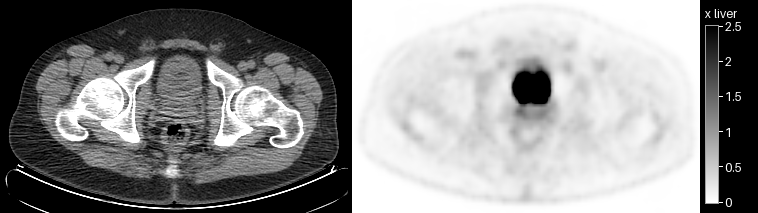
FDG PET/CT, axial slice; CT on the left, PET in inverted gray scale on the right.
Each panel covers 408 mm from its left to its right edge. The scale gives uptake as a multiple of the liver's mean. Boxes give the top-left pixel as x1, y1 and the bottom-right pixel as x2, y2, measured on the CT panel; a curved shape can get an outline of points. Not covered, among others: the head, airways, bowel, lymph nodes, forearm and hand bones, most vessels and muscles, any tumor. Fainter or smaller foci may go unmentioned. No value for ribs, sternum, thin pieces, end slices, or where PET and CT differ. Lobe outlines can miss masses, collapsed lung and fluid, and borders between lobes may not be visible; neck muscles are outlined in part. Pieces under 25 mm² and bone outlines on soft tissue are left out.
Pelvis.
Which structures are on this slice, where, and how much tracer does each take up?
Structures:
Urinary bladder: x1=157 y1=56 x2=201 y2=113; peak above 2.5 times the liver's mean, the top of the scale
Left femoral artery: x1=247 y1=60 x2=254 y2=68
Right femoral artery: x1=106 y1=52 x2=113 y2=60
Left femoral vein: x1=238 y1=61 x2=247 y2=70
Right femoral vein: x1=114 y1=54 x2=123 y2=63
Left gluteus maximus: x1=193 y1=150 x2=293 y2=182; mean uptake 0.2 times the liver's
Right gluteus maximus: x1=71 y1=144 x2=149 y2=177; mean uptake 0.3 times the liver's
Right gluteus medius: x1=42 y1=98 x2=56 y2=122
Left iliopsoas: x1=254 y1=68 x2=280 y2=94; mean uptake 0.3 times the liver's
Right iliopsoas: x1=84 y1=57 x2=107 y2=72; mean uptake 0.3 times the liver's
Left acetabulum, superior pubic ramus and ischium: x1=207 y1=62 x2=252 y2=146; mean uptake 0.4 times the liver's
Right hip bone around the acetabulum: outline 151,61 151,73 134,95 134,126 138,141 126,141 101,123 120,113 129,102 127,92 114,77; mean uptake 0.5 times the liver's
Coccyx or lowest sacrum: x1=163 y1=168 x2=176 y2=176
Left femur: x1=235 y1=86 x2=303 y2=147; mean uptake 0.2 times the liver's
Right femur: x1=56 y1=78 x2=123 y2=140; mean uptake 0.2 times the liver's
On PET there is increased uptake at x1=160 y1=70 x2=198 y2=104, in or next to the urinary bladder (peak above 2.5 times the liver's mean, the top of the scale).